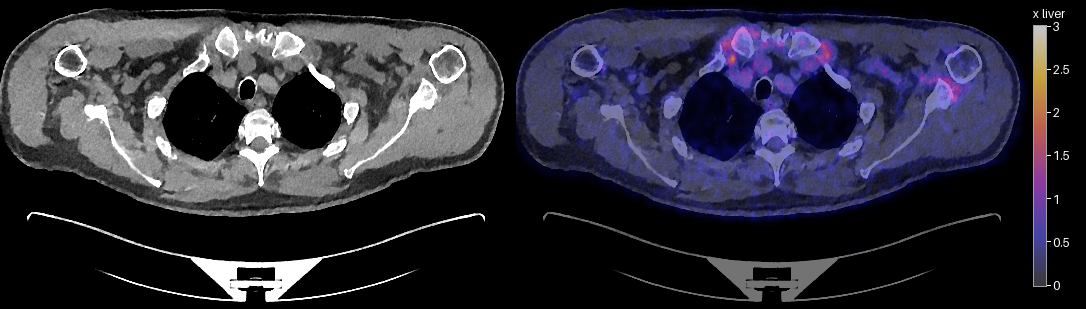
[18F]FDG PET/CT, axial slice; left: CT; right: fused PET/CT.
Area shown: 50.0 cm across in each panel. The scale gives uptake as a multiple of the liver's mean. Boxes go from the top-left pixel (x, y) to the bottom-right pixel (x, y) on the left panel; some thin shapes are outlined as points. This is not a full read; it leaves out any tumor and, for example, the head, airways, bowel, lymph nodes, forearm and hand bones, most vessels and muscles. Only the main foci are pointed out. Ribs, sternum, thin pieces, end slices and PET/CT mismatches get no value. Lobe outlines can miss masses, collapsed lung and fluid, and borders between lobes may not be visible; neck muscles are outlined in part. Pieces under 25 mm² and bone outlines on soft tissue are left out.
Chest.
Left upper lobe (272, 72) to (341, 149): mean uptake 0.2 times the liver's. Right upper lobe (161, 71) to (246, 160): mean uptake 0.2 times the liver's. Left deep back muscles (266, 155) to (296, 181): mean uptake 0.3 times the liver's. Right deep back muscles (224, 158) to (256, 185): mean uptake 0.4 times the liver's. Left clavicle, (273, 31) to (304, 57), mean uptake 0.6 times the liver's. The right clavicle is at (215, 28) to (237, 56), mean uptake 0.7 times the liver's. Left humerus, (430, 44) to (466, 82), mean uptake 0.4 times the liver's. The right humerus is at (55, 44) to (86, 76), mean uptake 0.3 times the liver's. Left scapula, outline (425, 84) (435, 91) (432, 108) (414, 113) (404, 133) (392, 145) (348, 177) (347, 170) (374, 157) (404, 128) (411, 98), mean uptake 0.5 times the liver's. The right scapula is at outline (87, 106) (105, 107) (115, 143) (125, 152) (129, 162) (147, 178) (158, 181) (158, 186) (153, 186) (136, 172) (116, 151) (106, 126) (99, 120) (87, 117), mean uptake 0.2 times the liver's. Sternum at (239, 29) to (273, 43). The vertebrae (parts of two levels) are at (247, 111) to (271, 119) and (245, 123) to (271, 142) and outline (270, 147) (275, 147) (277, 153) (264, 164) (261, 178) (263, 185) (259, 186) (258, 169) (251, 160) (242, 156) (241, 152) (248, 149) (255, 155) (263, 155), mean uptake 0.5 times the liver's. Right ribs: (184, 44) to (210, 75) and (147, 96) to (165, 117) and (238, 126) to (243, 136) and (155, 136) to (174, 157). Left ribs: (305, 49) to (334, 88) and (345, 102) to (359, 121) and (272, 124) to (279, 136) and (324, 139) to (347, 155).
Focal uptake in the chest, right of the midline, next to a right rib and the right clavicle, at (213, 55) to (219, 62): peak uptake 2.2 times the liver's mean. Focal uptake in the chest, right of the midline, next to the right clavicle and a right rib, at (208, 42) to (214, 46): peak uptake 1.5 times the liver's mean.